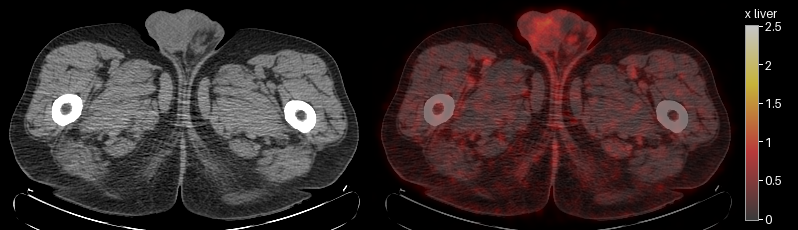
PET/CT with FDG, transverse slice; CT on the left, PET fused with CT on the right.
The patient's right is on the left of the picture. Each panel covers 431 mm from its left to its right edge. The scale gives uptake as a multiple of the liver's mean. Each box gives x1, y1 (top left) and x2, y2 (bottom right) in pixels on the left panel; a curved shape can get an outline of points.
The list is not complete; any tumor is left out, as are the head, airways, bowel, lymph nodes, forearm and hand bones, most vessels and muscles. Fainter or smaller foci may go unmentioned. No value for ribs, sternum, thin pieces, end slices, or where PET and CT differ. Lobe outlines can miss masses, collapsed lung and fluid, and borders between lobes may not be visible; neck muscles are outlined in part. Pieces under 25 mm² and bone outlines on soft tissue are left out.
Upper thighs.
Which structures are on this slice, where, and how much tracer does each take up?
On this slice:
- Left gluteus maximus: x1=260 y1=143 x2=311 y2=180; mean uptake 0.2 times the liver's
- Right gluteus maximus: x1=56 y1=141 x2=106 y2=178; mean uptake 0.2 times the liver's
- Left femur: x1=284 y1=100 x2=316 y2=132; mean uptake 0.2 times the liver's
- Right femur: x1=52 y1=94 x2=82 y2=126; mean uptake 0.3 times the liver's